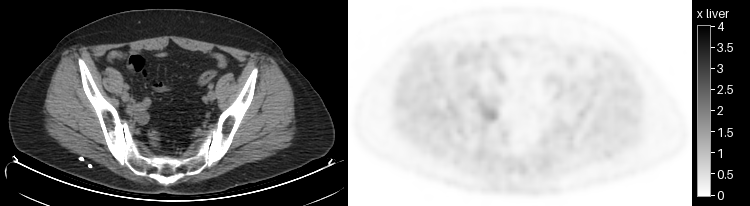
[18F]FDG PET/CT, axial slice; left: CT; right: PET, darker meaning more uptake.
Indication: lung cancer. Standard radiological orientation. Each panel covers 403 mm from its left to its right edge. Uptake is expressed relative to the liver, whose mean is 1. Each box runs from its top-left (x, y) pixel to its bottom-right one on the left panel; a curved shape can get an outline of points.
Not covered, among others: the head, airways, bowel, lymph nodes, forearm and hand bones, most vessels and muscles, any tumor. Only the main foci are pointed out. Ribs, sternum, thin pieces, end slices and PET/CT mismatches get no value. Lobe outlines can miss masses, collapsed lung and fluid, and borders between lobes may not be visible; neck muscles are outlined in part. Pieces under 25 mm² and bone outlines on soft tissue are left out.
Pelvic level.
Structures:
Left external iliac artery: (208, 84) to (212, 89)
Right external iliac artery: (124, 84) to (128, 90)
Left external iliac vein: (207, 91) to (214, 101)
Right external iliac vein: (121, 92) to (129, 102)
Left gluteus maximus: outline (279, 132) (286, 132) (290, 137) (288, 144) (281, 149) (225, 172) (206, 176) (207, 172) (217, 168) (241, 148); about 0.4 x liver
Right gluteus maximus: outline (48, 120) (55, 121) (92, 143) (124, 165) (132, 176) (122, 176) (61, 144) (49, 133) (46, 126); about 0.5 x liver
Left gluteus medius: (235, 70) to (291, 144); about 0.5 x liver
Right gluteus medius: (47, 64) to (102, 140); about 0.6 x liver
Left gluteus minimus: (245, 70) to (270, 118); about 0.4 x liver
Right gluteus minimus: outline (70, 61) (75, 64) (92, 112) (83, 106) (72, 86) (68, 72)
Left iliopsoas muscle: (213, 62) to (253, 109); about 0.5 x liver
Right iliopsoas muscle: (85, 57) to (123, 104); about 0.5 x liver
Left iliac bone: outline (254, 70) (256, 77) (251, 100) (226, 151) (219, 159) (210, 163) (212, 137) (218, 129) (220, 117) (237, 100); about 0.6 x liver
Right iliac bone: outline (79, 59) (84, 63) (100, 95) (115, 110) (122, 126) (125, 143) (122, 162) (112, 154) (98, 114) (84, 90); about 0.6 x liver
Sacrum: outline (124, 127) (138, 154) (147, 159) (192, 158) (209, 139) (208, 163) (194, 174) (186, 174) (188, 169) (181, 164) (177, 170) (184, 175) (168, 183) (162, 183) (149, 175) (156, 171) (156, 167) (150, 164) (145, 167) (145, 175) (138, 174) (124, 160) (127, 145); about 0.6 x liver